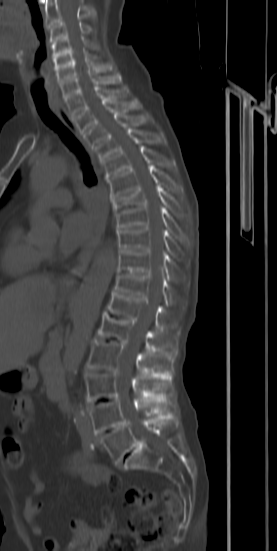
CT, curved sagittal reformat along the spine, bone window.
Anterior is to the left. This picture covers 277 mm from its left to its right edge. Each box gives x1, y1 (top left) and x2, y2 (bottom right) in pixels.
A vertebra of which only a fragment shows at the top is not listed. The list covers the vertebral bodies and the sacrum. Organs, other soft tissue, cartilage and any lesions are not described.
C2 at x1=45 y1=0 x2=60 y2=27 (only partly shown). C3: x1=51 y1=24 x2=65 y2=39. C4: x1=53 y1=39 x2=69 y2=53. C5 at x1=54 y1=53 x2=72 y2=66. The C6 vertebra is at x1=57 y1=65 x2=75 y2=81. C7: x1=60 y1=79 x2=78 y2=97. T1 at x1=66 y1=95 x2=85 y2=113. The T2 vertebra is at x1=75 y1=111 x2=94 y2=129. T3 at x1=86 y1=127 x2=106 y2=143. T4 at x1=97 y1=141 x2=117 y2=156. T5 at x1=104 y1=155 x2=129 y2=173. T6: x1=110 y1=171 x2=138 y2=195. T7 at x1=111 y1=191 x2=146 y2=210. The T8 vertebra is at x1=117 y1=208 x2=148 y2=227. T9 at x1=119 y1=231 x2=149 y2=249. T10: x1=119 y1=253 x2=149 y2=272. T11 at x1=116 y1=275 x2=148 y2=294. T12 at x1=109 y1=295 x2=142 y2=318. L1 at x1=99 y1=317 x2=132 y2=341. The L2 vertebra is at x1=89 y1=343 x2=122 y2=367. The L3 vertebra is at x1=86 y1=374 x2=116 y2=400. The L4 vertebra is at x1=91 y1=402 x2=124 y2=432. The L5 vertebra is at x1=102 y1=425 x2=136 y2=460. Sacrum and coccyx: x1=124 y1=439 x2=195 y2=542.